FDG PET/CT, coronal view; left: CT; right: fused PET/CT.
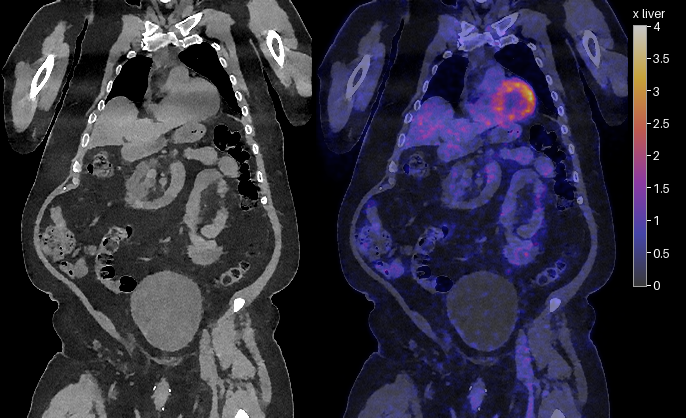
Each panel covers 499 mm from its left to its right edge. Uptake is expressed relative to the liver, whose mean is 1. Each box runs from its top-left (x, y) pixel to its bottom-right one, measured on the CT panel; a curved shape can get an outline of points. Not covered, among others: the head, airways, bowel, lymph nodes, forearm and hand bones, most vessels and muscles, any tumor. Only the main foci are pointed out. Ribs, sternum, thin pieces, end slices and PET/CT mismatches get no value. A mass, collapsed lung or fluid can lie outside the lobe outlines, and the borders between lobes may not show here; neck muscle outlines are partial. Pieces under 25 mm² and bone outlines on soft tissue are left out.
The plane lies in the front part of the trunk.
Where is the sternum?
At (146, 31) to (183, 50).
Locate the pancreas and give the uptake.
At (127, 158) to (156, 198) and (172, 150) to (177, 154); mean uptake 0.7 times the liver's.
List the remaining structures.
Right ribs: (143, 43) to (145, 48) and (127, 50) to (134, 57) and (115, 65) to (120, 73) and (107, 81) to (111, 92) and (97, 100) to (103, 110) and (88, 114) to (95, 122) and (82, 134) to (88, 145) and (73, 160) to (76, 170)
Left upper lobe: outline (202, 41) (212, 46) (221, 67) (228, 74) (235, 95) (235, 103) (240, 112) (231, 107) (229, 101) (224, 98) (221, 91) (206, 74) (190, 67) (180, 59) (179, 55) (182, 50); mean uptake 0.2 times the liver's
Right upper lobe: (118, 54) to (151, 80); mean uptake 0.2 times the liver's
Left ventricle: (188, 84) to (213, 114); mean uptake 1.5 times the liver's
Left iliopsoas: (211, 303) to (234, 368); mean uptake 0.3 times the liver's
Stomach: (121, 136) to (167, 159) and (172, 123) to (206, 142); mean uptake 0.8 times the liver's
Left clavicle: (175, 13) to (201, 35); mean uptake 0.7 times the liver's
Pulmonary artery: (172, 65) to (185, 73)
Left ribs: (184, 34) to (201, 44) and (212, 43) to (219, 49) and (219, 58) to (226, 67) and (230, 75) to (235, 84) and (235, 91) to (241, 99) and (242, 106) to (246, 114) and (246, 125) to (250, 133) and (252, 144) to (257, 153) and (258, 171) to (262, 180) and (261, 196) to (265, 203)
Urinary bladder: (131, 273) to (200, 352); peak uptake 1.0 times the liver's mean
Liver: (89, 96) to (171, 147); mean uptake on this slice 1.0 times the whole liver's mean
Myocardium: (180, 78) to (219, 118); mean uptake 2.0 times the liver's
Left ilium: (234, 297) to (243, 311)
Left external iliac or femoral artery: outline (202, 329) (206, 329) (208, 333) (209, 347) (213, 355) (213, 363) (215, 364) (215, 371) (213, 372) (209, 366) (208, 353) (204, 337) (202, 336)
Left femoral vein: (199, 339) to (208, 369); mean uptake 0.7 times the liver's
Right ventricle: (153, 70) to (189, 124); mean uptake 1.0 times the liver's
Left femur: (235, 408) to (249, 417)
Right middle lobe: (105, 75) to (146, 100); mean uptake 0.2 times the liver's
Right humerus: (30, 53) to (53, 97); mean uptake 0.3 times the liver's
Left humerus: (266, 29) to (284, 65); mean uptake 0.4 times the liver's
Right clavicle: (144, 20) to (157, 34); mean uptake 0.6 times the liver's